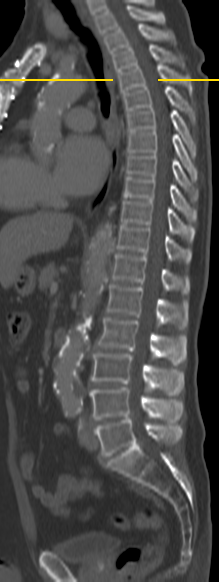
The yellow line on this side view shows where the following axial slice lies.
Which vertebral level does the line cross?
The slice is at T4.
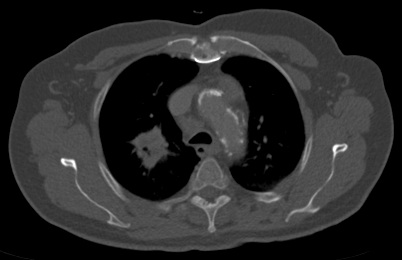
CT, axial slice, bone window.
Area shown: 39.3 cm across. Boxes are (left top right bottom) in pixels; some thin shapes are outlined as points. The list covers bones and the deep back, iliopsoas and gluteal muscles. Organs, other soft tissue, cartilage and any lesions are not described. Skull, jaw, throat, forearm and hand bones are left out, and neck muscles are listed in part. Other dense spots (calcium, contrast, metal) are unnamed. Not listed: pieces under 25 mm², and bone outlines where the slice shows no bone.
Labeled structures:
T4 vertebra: (193 159 225 190) and outline 224,196 228,196 229,199 215,211 212,220 214,230 210,232 209,217 206,211 193,204 192,199 203,203 214,203 216,199
Part of T5: (193 196 203 201)
Left 2nd rib: (255 50 296 92)
Left 3rd rib: (300 137 311 173)
Left 4th rib: (255 193 280 202)
Right 3rd rib: (93 83 108 118)
Right 4th rib: (99 162 128 201)
Right 5th rib: (161 186 192 209)
Sternum: (190 37 222 63)
Left scapula: outline 336,143 345,143 347,147 335,157 331,177 313,199 313,204 318,209 313,212 296,212 286,219 291,210 303,207 327,179 331,170 332,146
Right scapula: outline 63,157 74,159 76,177 81,189 93,201 127,225 108,222 107,212 79,190 73,169 61,163 60,160
Left deep back muscles: (216 203 248 226)
Right deep back muscles: (172 208 206 227)